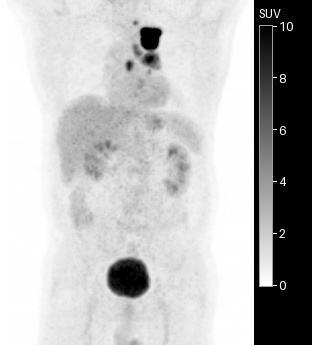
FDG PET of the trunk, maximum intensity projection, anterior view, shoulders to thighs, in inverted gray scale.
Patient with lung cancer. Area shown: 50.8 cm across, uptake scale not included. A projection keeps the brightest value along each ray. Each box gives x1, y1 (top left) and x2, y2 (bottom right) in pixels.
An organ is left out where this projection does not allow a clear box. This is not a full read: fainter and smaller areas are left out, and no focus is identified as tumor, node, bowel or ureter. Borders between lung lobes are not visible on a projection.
The heart is at x1=104 y1=64 x2=175 y2=110, peak SUV 4.2 in this picture. Liver, x1=54 y1=95 x2=152 y2=183, projected value about SUV 2.8. Spleen, x1=158 y1=113 x2=203 y2=155, projected value about SUV 2.0. Right kidney x1=75 y1=131 x2=116 y2=186: peak SUV 6.1 in this picture. The left kidney is at x1=159 y1=137 x2=193 y2=200, peak SUV 5.8 in this picture.
An area of increased uptake lies in the chest, left of the midline, covering x1=138 y1=25 x2=162 y2=70; peak above SUV 10, the top of the scale. There is a focus of increased uptake in the chest, near the midline (peak SUV 9.1 in this picture), at x1=123 y1=59 x2=135 y2=72. Focal uptake in the chest, near the midline, at x1=131 y1=43 x2=143 y2=59: peak SUV 6.5 in this picture. There is a focus of increased uptake in the lower neck or upper chest, near the midline (peak SUV 6.2 in this picture), at x1=131 y1=19 x2=139 y2=26. Focal uptake in the chest, left of the midline, at x1=145 y1=68 x2=151 y2=75: peak SUV 4.9 in this picture.
Further areas of uptake project over the abdomen or pelvis at x1=106 y1=257 x2=150 y2=299; peak above SUV 10, the top of the scale.